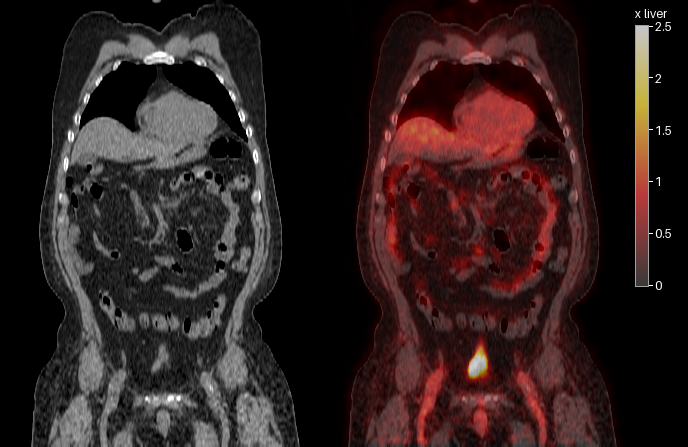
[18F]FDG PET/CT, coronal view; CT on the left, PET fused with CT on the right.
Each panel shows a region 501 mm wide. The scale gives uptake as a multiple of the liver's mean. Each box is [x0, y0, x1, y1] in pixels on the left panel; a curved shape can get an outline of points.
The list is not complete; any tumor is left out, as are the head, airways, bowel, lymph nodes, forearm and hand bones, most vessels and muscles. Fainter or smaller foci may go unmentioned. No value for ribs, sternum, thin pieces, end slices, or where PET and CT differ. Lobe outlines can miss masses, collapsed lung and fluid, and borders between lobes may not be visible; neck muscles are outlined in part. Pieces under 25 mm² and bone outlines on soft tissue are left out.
The plane lies in the front part of the trunk.
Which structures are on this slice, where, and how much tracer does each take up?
Urinary bladder: [154, 363, 158, 371]. The gallbladder is at [78, 153, 96, 165], mean uptake 0.4 times the liver's. Liver, [71, 116, 180, 165], mean uptake on this slice 0.8 times the whole liver's mean. Right middle lobe [81, 94, 143, 127]: mean uptake 0.3 times the liver's. The left upper lobe is at outline 187,63 190,63 191,66 198,66 199,69 206,69 207,72 211,72 217,78 233,103 234,112 239,119 240,127 245,131 246,140 241,133 237,133 222,118 218,109 214,108 210,102 207,102 206,99 198,99 193,93 183,90 178,83 169,80 164,74 162,66 186,66, mean uptake 0.2 times the liver's. The right upper lobe is at [95, 63, 154, 96], mean uptake 0.2 times the liver's. The stomach is at [154, 144, 206, 168] and [136, 166, 140, 168], mean uptake 0.6 times the liver's. Myocardium at [180, 100, 217, 140]. Right atrium: [136, 106, 147, 118]. The left ventricle is at [188, 106, 212, 133], mean uptake 0.8 times the liver's. Right ventricle, [146, 91, 190, 143], mean uptake 0.8 times the liver's. Left external iliac or femoral artery: [202, 372, 219, 402]. Right external iliac or femoral artery at outline 119,369 122,369 123,374 118,378 112,399 108,405 109,384 111,383 111,378 117,374. Left femoral vein at [203, 381, 212, 402]. The right femoral vein is at [113, 381, 121, 402]. The left iliopsoas is at [219, 347, 242, 390], mean uptake 0.3 times the liver's. Right iliopsoas at [88, 356, 102, 390]. Left pubic bone near the pubic tubercle: [168, 397, 173, 399]. The sternum is at [145, 50, 173, 65]. Right ribs: [114, 63, 119, 68] and [96, 75, 101, 87] and [84, 94, 88, 102] and [75, 116, 80, 124] and [68, 131, 72, 140] and [64, 159, 66, 171]. The left ribs are at [199, 59, 205, 65] and [217, 75, 223, 83] and [229, 91, 234, 102] and [238, 113, 244, 121] and [246, 128, 251, 137] and [253, 150, 257, 162] and [256, 191, 260, 199].
On PET there is increased uptake at [152, 353, 168, 374], in or next to the urinary bladder (peak above 2.5 times the liver's mean, the top of the scale).